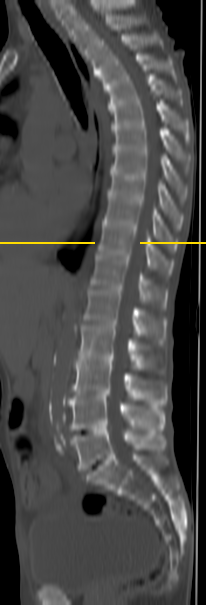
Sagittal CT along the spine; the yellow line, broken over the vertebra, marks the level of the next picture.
The line runs through the body of T11.
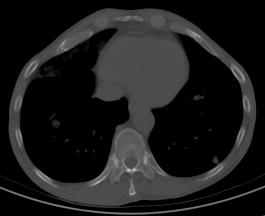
Transverse CT slice, bone window.
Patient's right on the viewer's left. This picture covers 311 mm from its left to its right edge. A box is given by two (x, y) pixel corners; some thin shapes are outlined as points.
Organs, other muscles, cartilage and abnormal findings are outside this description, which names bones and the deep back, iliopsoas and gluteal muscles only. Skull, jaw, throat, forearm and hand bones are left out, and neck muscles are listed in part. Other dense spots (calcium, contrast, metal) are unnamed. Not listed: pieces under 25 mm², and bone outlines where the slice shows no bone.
Part of T10: (129, 180)-(135, 195). The T11 vertebra is at (109, 128)-(154, 182). Left 6th rib: (195, 35)-(217, 56). Left 7th rib: (231, 65)-(244, 82). Left 8th rib at (243, 96)-(249, 113). The left 9th rib is at (236, 128)-(244, 147). Left 10th rib: (198, 164)-(223, 181). The left 11th rib is at (148, 154)-(165, 175). Right 6th rib at (55, 41)-(67, 53). Right 7th rib at (24, 61)-(36, 78). Right 8th rib: (15, 96)-(21, 111). Right 9th rib at (16, 129)-(22, 148). Right 10th rib: (35, 169)-(56, 186). Right 11th rib: (89, 158)-(113, 185). The sternum is at (121, 16)-(137, 20). Left deep back muscles at (136, 178)-(184, 194). Right deep back muscles: (80, 179)-(127, 200).